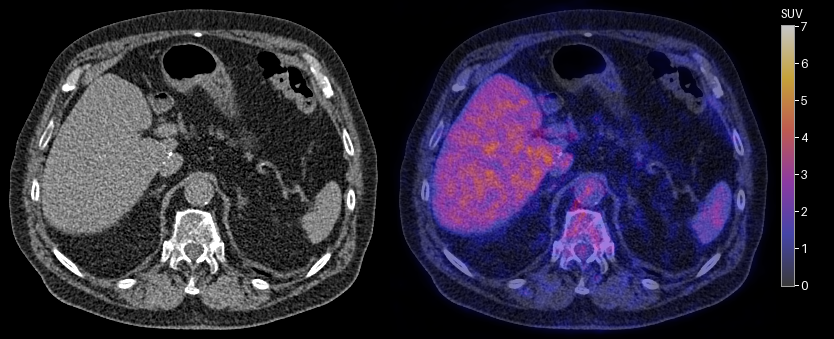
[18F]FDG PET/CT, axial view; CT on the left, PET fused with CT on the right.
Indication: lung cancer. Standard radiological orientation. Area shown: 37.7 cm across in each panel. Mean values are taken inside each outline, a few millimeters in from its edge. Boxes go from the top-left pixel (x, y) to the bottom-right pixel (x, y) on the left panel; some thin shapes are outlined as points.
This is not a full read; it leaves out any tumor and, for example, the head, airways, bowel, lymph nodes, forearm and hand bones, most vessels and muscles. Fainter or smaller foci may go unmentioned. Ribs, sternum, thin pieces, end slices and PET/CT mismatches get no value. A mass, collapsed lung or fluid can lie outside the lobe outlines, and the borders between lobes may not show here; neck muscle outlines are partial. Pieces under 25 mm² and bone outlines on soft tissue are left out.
The slice passes through the abdomen.
Left adrenal gland: (234, 183) to (245, 207). Right adrenal gland at (150, 185) to (164, 194). The liver is at (42, 72) to (176, 233), SUVmean 3.0. Pancreas: (208, 126) to (235, 145). Spleen (302, 181) to (341, 242): SUVmean 2.0. Stomach (160, 43) to (236, 116) and (243, 135) to (252, 147): SUVmean 0.4. Aorta, (185, 177) to (213, 205), SUVmean 2.1. Inferior vena cava, (159, 152) to (182, 176), SUVmean 2.4. Portal and splenic vein: (156, 123) to (178, 136) and (293, 183) to (307, 202). Left deep back muscles, (200, 272) to (258, 307), SUVmean 0.9. Right deep back muscles (126, 272) to (182, 307): SUVmean 0.8. Vertebrae (parts of two levels), (170, 209) to (218, 273) and (185, 278) to (198, 293), SUVmean 2.4. Right ribs: (40, 121) to (53, 145) and (31, 180) to (38, 199) and (162, 242) to (171, 260) and (54, 248) to (79, 274) and (117, 280) to (133, 287). Left ribs: (343, 129) to (352, 154) and (348, 189) to (353, 208) and (216, 244) to (223, 259) and (308, 252) to (330, 274) and (253, 280) to (269, 288).